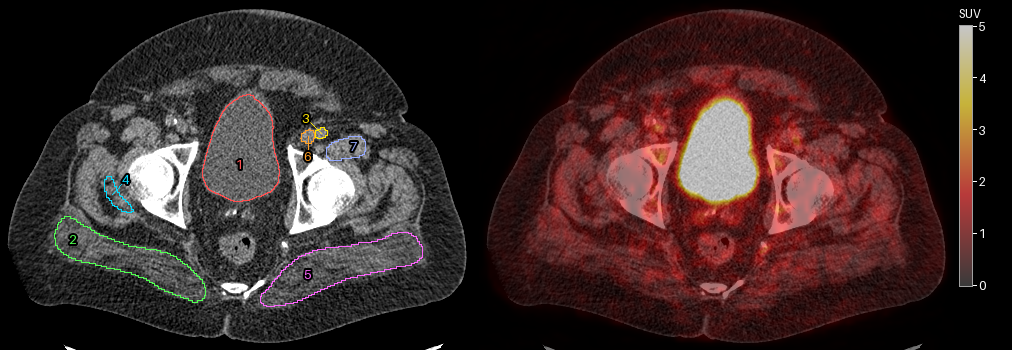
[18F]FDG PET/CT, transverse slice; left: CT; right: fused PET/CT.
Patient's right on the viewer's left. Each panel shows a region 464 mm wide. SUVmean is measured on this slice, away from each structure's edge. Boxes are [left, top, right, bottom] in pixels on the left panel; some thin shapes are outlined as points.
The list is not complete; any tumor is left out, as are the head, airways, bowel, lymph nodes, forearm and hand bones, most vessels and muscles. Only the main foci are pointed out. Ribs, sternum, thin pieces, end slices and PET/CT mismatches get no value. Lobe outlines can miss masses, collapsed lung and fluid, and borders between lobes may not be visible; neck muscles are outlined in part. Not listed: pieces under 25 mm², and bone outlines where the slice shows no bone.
Pelvic level.
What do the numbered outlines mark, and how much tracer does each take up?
1: bladder, peak above the display maximum of SUV 5
2: right gluteus maximus, mean SUV 0.8
3: left external iliac or femoral artery
4: right gluteus minimus
5: left gluteus maximus, mean SUV 0.9
6: left external iliac or femoral vein
7: left iliopsoas muscle, mean SUV 1.0
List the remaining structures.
Right external iliac or femoral artery: [164, 115, 176, 125]
Right external iliac or femoral vein: [175, 119, 187, 132]
Left gluteus medius: [366, 184, 411, 232]; mean SUV 1.1
Right gluteus medius: [74, 162, 114, 223]; mean SUV 1.0
Left gluteus minimus: [357, 173, 379, 211]
Right iliopsoas muscle: [128, 118, 162, 145]; mean SUV 0.9
Left iliac bone, acetabulum and superior pubic ramus: [288, 146, 336, 234]; mean SUV 1.4
Right iliac bone, acetabulum and superior pubic ramus: [143, 141, 197, 228]; mean SUV 1.5
Sacrum: [221, 281, 264, 297]
Left femur: [308, 166, 355, 214]; mean SUV 0.9
Right femur: [126, 152, 173, 200]; mean SUV 0.8